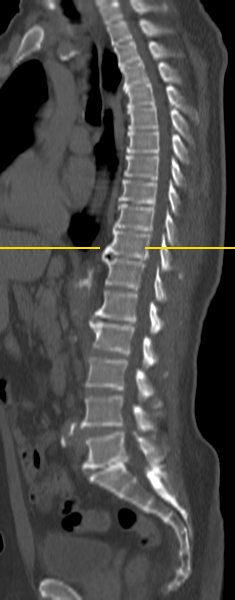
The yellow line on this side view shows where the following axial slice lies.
The line runs through the body of T11.
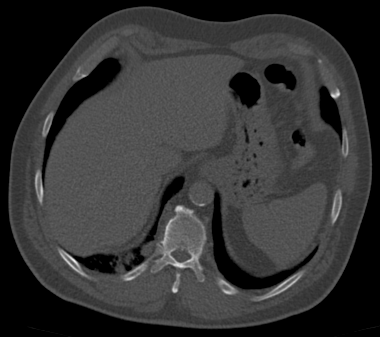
Transverse CT slice, bone window.
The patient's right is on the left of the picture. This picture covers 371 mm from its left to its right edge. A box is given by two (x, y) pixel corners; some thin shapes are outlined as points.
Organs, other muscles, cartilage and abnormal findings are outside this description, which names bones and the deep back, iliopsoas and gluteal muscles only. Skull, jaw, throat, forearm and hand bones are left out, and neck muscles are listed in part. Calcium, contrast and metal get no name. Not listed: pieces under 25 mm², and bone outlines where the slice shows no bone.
Part of T10: (172, 272)-(179, 291). T11 vertebra: (151, 206)-(205, 281). Left 8th rib at (342, 129)-(347, 157). Left 9th rib: (331, 191)-(341, 224). The left 10th rib is at outline (302, 271) (301, 276) (284, 290) (272, 294) (268, 298) (252, 301) (251, 299) (254, 297) (267, 294) (293, 275). Left 11th rib: (217, 278)-(236, 293). Right 7th rib: (72, 68)-(87, 79). The right 8th rib is at (42, 112)-(51, 137). Right 9th rib: (35, 171)-(42, 204). Right 10th rib at (59, 249)-(94, 279). Right 11th rib at (122, 262)-(147, 279) and (155, 245)-(159, 255). Left deep back muscles at (181, 273)-(235, 313). The right deep back muscles are at (109, 270)-(171, 302).